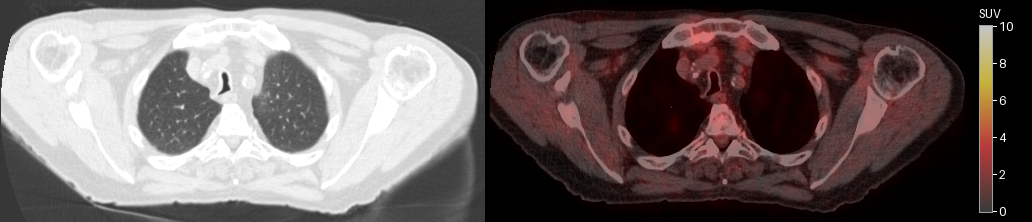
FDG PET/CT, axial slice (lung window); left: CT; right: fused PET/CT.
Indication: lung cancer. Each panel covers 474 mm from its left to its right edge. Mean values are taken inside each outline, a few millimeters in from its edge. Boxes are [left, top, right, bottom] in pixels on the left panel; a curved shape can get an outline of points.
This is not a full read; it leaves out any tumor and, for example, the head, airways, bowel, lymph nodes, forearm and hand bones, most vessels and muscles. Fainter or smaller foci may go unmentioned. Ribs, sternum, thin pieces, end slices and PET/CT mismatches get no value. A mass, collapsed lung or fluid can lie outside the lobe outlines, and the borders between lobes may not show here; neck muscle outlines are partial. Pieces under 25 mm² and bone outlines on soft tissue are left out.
The slice passes through the chest.
| Structure | Location | Uptake |
|---|---|---|
| left upper lobe | [252, 51, 328, 153] | SUVmean about 0.5 |
| right upper lobe | [137, 49, 220, 154] | SUVmean about 0.5 |
| left deep back muscles | [238, 158, 271, 181] | SUVmean about 1.0 |
| right deep back muscles | [195, 158, 230, 182] | SUVmean about 0.8 |
| left humerus | [383, 45, 435, 100] | SUVmean about 0.6 |
| right humerus | [30, 30, 80, 82] | SUVmean about 0.5 |
| left scapula | outline 379,86 398,105 393,116 383,129 367,137 346,170 323,187 323,183 335,177 359,149 | SUVmean about 1.4 |
| right scapula | outline 78,71 81,80 77,96 87,105 103,149 130,175 131,181 114,168 92,131 81,126 69,109 72,99 64,87 | SUVmean about 1.5 |
| sternum | [204, 19, 257, 41] | - |
| vertebrae (parts of two levels) | [217, 106, 250, 134] and [201, 140, 228, 161] and [238, 140, 267, 161] | SUVmean about 2.0 |
| right ribs | [174, 38, 178, 47] and [134, 69, 146, 94] and [129, 126, 142, 147] and outline 214,133 216,137 211,145 199,156 192,156 177,167 161,168 149,161 151,157 177,157 187,153 | - |
| left ribs | [282, 40, 290, 50] and [318, 69, 331, 93] and [326, 117, 337, 139] and outline 252,133 274,149 289,155 318,151 322,153 310,164 291,164 288,159 268,155 254,142 | - |